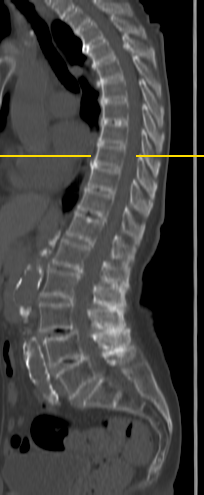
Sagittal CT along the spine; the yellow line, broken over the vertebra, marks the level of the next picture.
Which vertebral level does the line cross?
Level: T9.
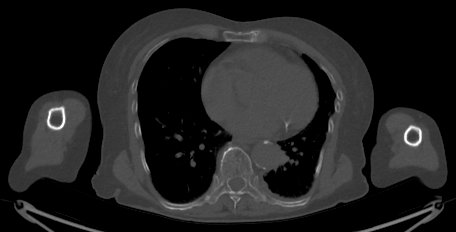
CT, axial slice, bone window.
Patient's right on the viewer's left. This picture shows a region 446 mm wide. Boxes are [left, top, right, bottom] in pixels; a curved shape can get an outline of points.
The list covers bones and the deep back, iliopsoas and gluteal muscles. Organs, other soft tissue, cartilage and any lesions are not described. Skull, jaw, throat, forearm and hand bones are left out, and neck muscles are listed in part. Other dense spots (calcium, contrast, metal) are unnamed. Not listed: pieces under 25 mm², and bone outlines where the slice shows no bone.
Anatomy:
Part of T8: [230, 195, 240, 203]
T9 vertebra: [209, 147, 262, 202]
Left 4th rib: [324, 68, 335, 83]
Left 5th rib: [337, 92, 342, 101]
Left 6th rib: [335, 102, 339, 112]
Left 7th rib: [328, 120, 333, 133]
Left 8th rib: [315, 153, 322, 176]
Left 9th rib: [270, 198, 307, 206]
Right 4th rib: [143, 41, 164, 62]
Right 5th rib: [132, 82, 136, 94]
Right 6th rib: [132, 102, 136, 114]
Right 7th rib: [135, 124, 141, 138]
Right 8th rib: [141, 152, 149, 174]
Right 9th rib: outline 216,176 219,180 217,186 200,205 186,209 172,209 162,203 188,204 199,198 203,200 212,189
Sternum: [223, 31, 256, 41]
Left humerus: [403, 125, 422, 146]
Right humerus: [46, 106, 65, 130]
Left deep back muscles: [239, 198, 271, 213]
Right deep back muscles: [203, 198, 231, 212]